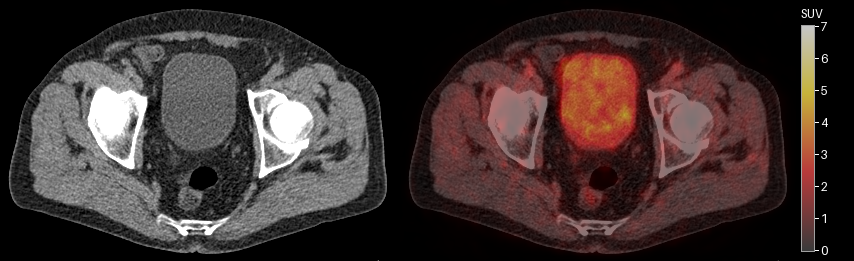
[18F]FDG PET/CT, axial view; CT on the left, PET fused with CT on the right.
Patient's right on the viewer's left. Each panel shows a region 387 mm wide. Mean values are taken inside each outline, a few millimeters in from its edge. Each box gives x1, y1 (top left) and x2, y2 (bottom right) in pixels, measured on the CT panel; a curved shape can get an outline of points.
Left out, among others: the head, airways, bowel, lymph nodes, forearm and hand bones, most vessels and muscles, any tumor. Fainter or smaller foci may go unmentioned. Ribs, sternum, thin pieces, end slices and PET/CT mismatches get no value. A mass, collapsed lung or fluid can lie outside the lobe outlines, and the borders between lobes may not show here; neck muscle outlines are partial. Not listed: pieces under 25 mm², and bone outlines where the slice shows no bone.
The slice passes through the pelvis.
Structures:
- Urinary bladder: x1=161 y1=53 x2=235 y2=150; peak SUV 4.6 in this picture
- Left external iliac or femoral artery: x1=271 y1=64 x2=284 y2=75
- Right external iliac or femoral artery: x1=125 y1=66 x2=135 y2=75
- Left external iliac or femoral vein: x1=260 y1=72 x2=273 y2=88
- Right external iliac or femoral vein: x1=134 y1=75 x2=142 y2=88
- Left gluteus maximus: x1=228 y1=166 x2=365 y2=232; SUVmean 0.6
- Right gluteus maximus: x1=35 y1=161 x2=165 y2=235; SUVmean 0.6
- Left gluteus medius: x1=326 y1=119 x2=358 y2=169
- Right gluteus medius: x1=31 y1=99 x2=78 y2=169; SUVmean 0.9
- Left gluteus minimus: x1=314 y1=104 x2=341 y2=152; SUVmean 0.8
- Right gluteus minimus: x1=65 y1=99 x2=99 y2=152; SUVmean 0.9
- Left iliopsoas: x1=274 y1=69 x2=325 y2=94; SUVmean 0.9
- Right iliopsoas: x1=79 y1=62 x2=133 y2=91; SUVmean 0.9
- Left ilium and acetabulum: x1=248 y1=90 x2=307 y2=177; SUVmean 0.8
- Right ilium and acetabulum: x1=88 y1=87 x2=147 y2=168; SUVmean 0.7
- Sacrum: x1=157 y1=215 x2=227 y2=234; SUVmean 0.6
- Left femur: x1=269 y1=99 x2=313 y2=143; SUVmean 0.5
On PET there is increased uptake at x1=221 y1=111 x2=228 y2=117, in or next to the urinary bladder (peak SUV 4.6 in this picture).